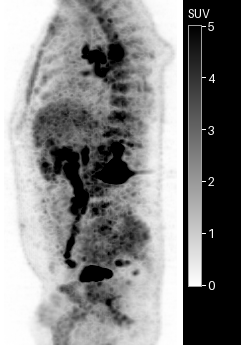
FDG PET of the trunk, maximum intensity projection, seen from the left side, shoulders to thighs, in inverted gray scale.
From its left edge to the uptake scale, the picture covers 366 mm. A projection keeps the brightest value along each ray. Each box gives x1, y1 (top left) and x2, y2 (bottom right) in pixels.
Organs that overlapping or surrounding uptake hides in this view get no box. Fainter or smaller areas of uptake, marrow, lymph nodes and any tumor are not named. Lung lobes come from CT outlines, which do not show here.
The urinary bladder is at x1=73 y1=263 x2=114 y2=290, peak above SUV 5, the top of the scale. The kidney region is at x1=75 y1=131 x2=123 y2=203, peak above SUV 5, the top of the scale.
An area of increased uptake lies at the level of the abdomen, covering x1=94 y1=142 x2=136 y2=184; peak above SUV 5, the top of the scale. An area of increased uptake lies at the level of the chest, covering x1=79 y1=44 x2=106 y2=79; peak above SUV 5, the top of the scale. There is a focus of increased uptake at the level of the chest (peak above SUV 5, the top of the scale), at x1=105 y1=75 x2=115 y2=83. An area of increased uptake lies at the level of the chest, covering x1=101 y1=40 x2=128 y2=77; peak above SUV 5, the top of the scale. There is a focus of increased uptake at the level of the chest (peak SUV 4.6 in this picture), at x1=106 y1=17 x2=113 y2=23. Focal uptake at the level of the lower neck or upper chest, at x1=88 y1=4 x2=95 y2=12: peak SUV 4.1 in this picture.
Further increased uptake at x1=62 y1=216 x2=80 y2=269, x1=104 y1=296 x2=115 y2=309, x1=41 y1=161 x2=50 y2=173 and x1=46 y1=137 x2=55 y2=147 (brightest of these: peak above SUV 5, the top of the scale) lies outside the named organs, though on this projection it may overlap them. There is also increased uptake at x1=62 y1=162 x2=89 y2=218 and x1=49 y1=145 x2=79 y2=174 on this projection (brightest of these: peak above SUV 5, the top of the scale).